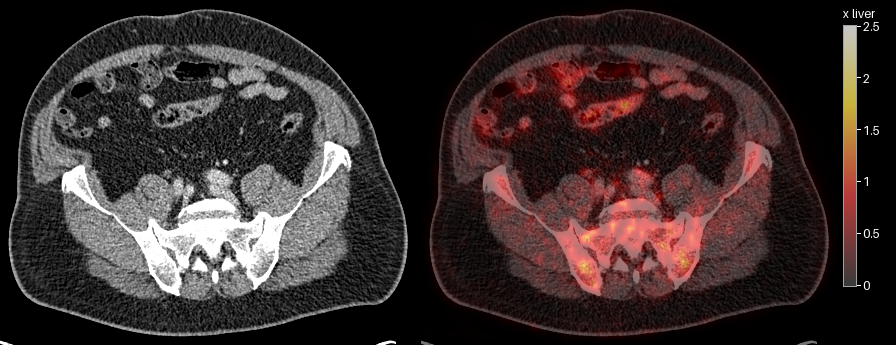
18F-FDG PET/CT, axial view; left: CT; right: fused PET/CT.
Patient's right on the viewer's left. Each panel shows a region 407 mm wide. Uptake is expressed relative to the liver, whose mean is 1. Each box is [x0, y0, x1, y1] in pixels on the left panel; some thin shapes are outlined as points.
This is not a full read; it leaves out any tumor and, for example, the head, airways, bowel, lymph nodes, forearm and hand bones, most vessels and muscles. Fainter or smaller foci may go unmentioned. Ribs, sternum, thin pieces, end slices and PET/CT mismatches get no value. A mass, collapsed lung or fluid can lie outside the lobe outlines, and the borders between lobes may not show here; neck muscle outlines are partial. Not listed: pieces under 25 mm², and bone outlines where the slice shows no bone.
Pelvic level.
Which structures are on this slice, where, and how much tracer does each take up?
The left iliac artery is at [209, 169, 233, 185]. Right iliac artery at [174, 179, 182, 196]. Left iliac vein [209, 180, 237, 204]: mean uptake 0.4 times the liver's. The right iliac vein is at [181, 192, 188, 204]. Left deep back muscles [221, 271, 248, 295]: mean uptake 0.3 times the liver's. The right deep back muscles are at [183, 273, 210, 298], mean uptake 0.2 times the liver's. The left gluteus maximus is at [274, 239, 344, 285], mean uptake 0.1 times the liver's. Right gluteus maximus [83, 257, 154, 296]: mean uptake 0.2 times the liver's. The left gluteus medius is at [283, 168, 348, 255], mean uptake 0.3 times the liver's. Right gluteus medius, [63, 197, 145, 270], mean uptake 0.3 times the liver's. Left iliopsoas, [241, 148, 323, 211], mean uptake 0.3 times the liver's. Right iliopsoas [92, 176, 171, 227]: mean uptake 0.3 times the liver's. The left ilium is at outline 326,140 347,149 350,167 337,168 327,181 302,199 280,229 276,262 267,278 254,287 246,265 252,246 264,230 266,219 263,212 271,217 282,216 317,182 325,159 323,145, mean uptake 0.8 times the liver's. The right ilium is at outline 78,165 83,165 86,181 97,201 129,226 145,231 149,222 154,220 156,224 151,228 154,238 179,271 177,295 158,284 137,240 113,216 84,201 74,191 63,190 64,172, mean uptake 0.8 times the liver's. Sacrum [154, 214, 265, 284]: mean uptake 0.8 times the liver's. Vertebra at [188, 199, 233, 211].